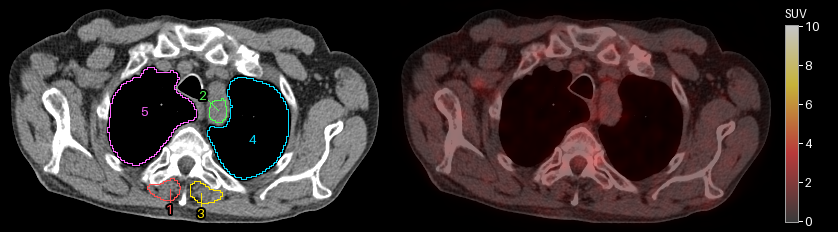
[18F]FDG PET/CT, transverse slice; left: CT; right: fused PET/CT.
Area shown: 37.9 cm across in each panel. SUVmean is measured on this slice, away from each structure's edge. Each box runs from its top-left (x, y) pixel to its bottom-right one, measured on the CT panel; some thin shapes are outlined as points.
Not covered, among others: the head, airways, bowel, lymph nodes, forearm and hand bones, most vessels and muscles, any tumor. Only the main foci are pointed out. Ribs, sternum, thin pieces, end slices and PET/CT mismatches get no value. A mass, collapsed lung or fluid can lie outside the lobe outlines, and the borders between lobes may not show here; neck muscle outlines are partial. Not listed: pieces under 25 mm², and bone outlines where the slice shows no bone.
Thoracic level.
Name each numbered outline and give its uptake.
1: right paraspinal muscles, mean SUV 1.0
2: aorta
3: left paraspinal muscles, mean SUV 0.8
4: upper lobe of the left lung, mean SUV 0.5
5: upper lobe of the right lung, mean SUV 0.6
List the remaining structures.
Left clavicle: (206, 44) to (228, 63); mean SUV 1.4
Right clavicle: (152, 34) to (179, 56); mean SUV 1.2
Left scapula: outline (337, 122) (342, 124) (342, 129) (331, 138) (327, 157) (318, 171) (320, 184) (330, 192) (328, 196) (315, 197) (308, 179) (282, 181) (269, 188) (283, 177) (310, 170) (325, 151) (325, 128); mean SUV 1.0
Right scapula: outline (51, 89) (56, 89) (65, 99) (70, 135) (88, 154) (72, 147) (65, 148) (57, 173) (45, 170) (53, 157) (52, 144) (57, 130) (56, 120) (43, 101) (43, 95); mean SUV 1.1
Sternum: (170, 25) to (224, 50)
Vertebrae (parts of two levels): (169, 127) to (206, 154) and outline (172, 155) (182, 155) (176, 161) (179, 173) (170, 174) (159, 183) (150, 182) (152, 175) (169, 168) and outline (192, 155) (199, 157) (200, 166) (204, 172) (208, 172) (216, 178) (219, 183) (217, 188) (212, 188) (199, 176) (190, 176) (190, 170) (197, 163) and (180, 192) to (185, 205); mean SUV 1.7
Right ribs: (121, 52) to (144, 79) and (98, 98) to (109, 119) and outline (165, 148) (169, 151) (168, 162) (151, 173) (146, 180) (143, 180) (142, 175) (145, 170) (160, 156) and (106, 155) to (122, 169)
Left ribs: (237, 52) to (257, 76) and (280, 77) to (296, 106) and outline (209, 150) (212, 160) (243, 189) (233, 190) (223, 186) (216, 175) (204, 166) (203, 156) and (274, 153) to (291, 173)